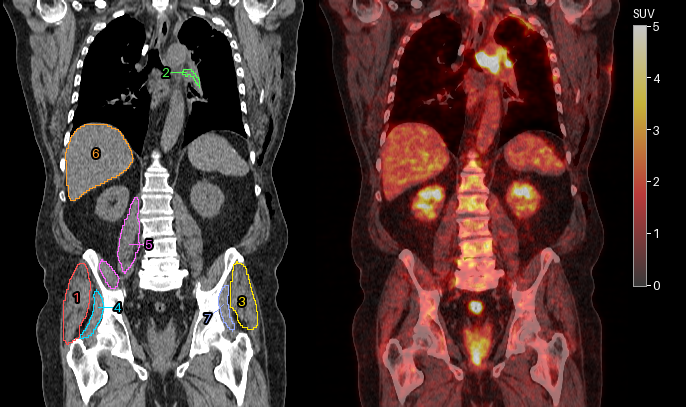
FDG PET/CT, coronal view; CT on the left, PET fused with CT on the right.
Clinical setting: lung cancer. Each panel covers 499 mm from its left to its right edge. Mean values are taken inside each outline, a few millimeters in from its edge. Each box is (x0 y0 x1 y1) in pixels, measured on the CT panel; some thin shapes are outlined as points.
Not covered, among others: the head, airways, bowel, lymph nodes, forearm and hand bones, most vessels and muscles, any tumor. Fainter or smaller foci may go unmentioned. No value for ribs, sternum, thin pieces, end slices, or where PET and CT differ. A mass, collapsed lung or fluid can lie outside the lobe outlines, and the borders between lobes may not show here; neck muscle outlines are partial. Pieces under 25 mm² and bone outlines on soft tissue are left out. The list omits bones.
The plane lies in the back part of the trunk.
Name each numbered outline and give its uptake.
1: right gluteus medius, SUVmean about 1.0
2: pulmonary artery
3: left gluteus medius, SUVmean about 0.8
4: right gluteus minimus, SUVmean about 0.7
5: right iliopsoas, SUVmean about 1.1
6: liver, SUVmean about 2.1
7: left gluteus minimus, SUVmean about 0.7
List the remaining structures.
Left kidney: (190 180 223 217); SUVmean about 3.1, above the liver
Right kidney: (96 186 128 220); SUVmean about 3.4, above the liver
Left lower lobe: (183 83 246 145) and (193 92 199 97); SUVmean about 0.3, well below the liver
Right lower lobe: (71 77 149 153); SUVmean about 0.4, well below the liver
Left upper lobe: (178 17 235 85); SUVmean about 0.5, well below the liver
Right upper lobe: (80 15 143 95); SUVmean about 0.4, well below the liver
Spleen: (188 133 248 175); SUVmean about 1.8, similar to the liver
Aorta: (160 88 184 151) and (167 45 187 65); SUVmean about 1.6 outside the foci, below the liver
Left psoas: (172 195 201 269); SUVmean about 1.2
Left iliopsoas: (202 261 223 290); SUVmean about 1.0
Increased uptake in or close to the left kidney lies at (197 188 213 198); peak over SUV 5, where the scale ends. Increased uptake in or close to the right kidney lies at (101 203 114 211) and (104 189 124 200); brightest of these: peak over SUV 5, where the scale ends.
Focal uptake at the edge of the aorta, at (158 51 182 72): peak over SUV 5, where the scale ends. Focal uptake in the chest, left of the midline, next to the left upper lobe and the aorta, at (187 56 196 67): peak over SUV 5, where the scale ends. Focal uptake at the edge of the aorta, at (185 51 188 53): peak SUV 4.2 in this picture. A focus of increased uptake lies in the chest, left of the midline, next to the left upper lobe and a left rib, at (205 21 214 27); peak SUV 3.1 in this picture.
There is also increased uptake at (156 343 164 363) and (154 302 165 312) (brightest of these: peak over SUV 5, where the scale ends).